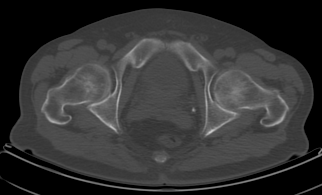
CT, axial slice, bone window.
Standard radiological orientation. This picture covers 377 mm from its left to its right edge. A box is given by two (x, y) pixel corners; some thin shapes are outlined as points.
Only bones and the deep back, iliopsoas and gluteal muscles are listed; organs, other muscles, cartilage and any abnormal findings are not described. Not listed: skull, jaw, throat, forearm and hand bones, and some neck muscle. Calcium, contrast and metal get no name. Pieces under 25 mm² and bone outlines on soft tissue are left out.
The slice passes through the pelvis.
Left pelvic bone: outline (176, 41) (189, 43) (213, 65) (217, 72) (209, 84) (211, 96) (239, 114) (206, 136) (201, 133) (206, 115) (203, 75) (200, 71) (190, 70) (168, 48) (170, 43). Right acetabulum, ischium and pubis: outline (143, 39) (159, 40) (162, 46) (140, 67) (129, 64) (125, 67) (117, 108) (120, 130) (116, 133) (87, 107) (93, 101) (113, 92) (116, 79) (112, 66). The coccyx or lowest sacrum is at (155, 153)-(166, 161). The left femur is at (214, 69)-(288, 126). The right femur is at (41, 63)-(111, 124). The left gluteus maximus is at (179, 131)-(283, 169). Right gluteus maximus at (41, 126)-(141, 171). Left iliopsoas muscle: (236, 53)-(263, 77). Right iliopsoas muscle at (72, 46)-(97, 60).